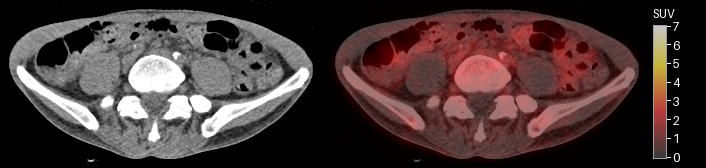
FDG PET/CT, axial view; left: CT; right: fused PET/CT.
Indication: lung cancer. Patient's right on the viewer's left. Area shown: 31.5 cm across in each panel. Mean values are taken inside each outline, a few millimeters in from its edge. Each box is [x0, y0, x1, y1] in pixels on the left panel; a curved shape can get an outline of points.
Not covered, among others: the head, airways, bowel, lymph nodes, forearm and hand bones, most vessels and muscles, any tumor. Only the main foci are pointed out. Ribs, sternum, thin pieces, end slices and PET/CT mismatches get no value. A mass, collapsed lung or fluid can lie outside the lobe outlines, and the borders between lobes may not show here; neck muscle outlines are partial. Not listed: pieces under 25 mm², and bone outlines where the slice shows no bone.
Pelvic level.
Left iliac artery: [173, 52, 188, 62]. The right iliac artery is at [133, 45, 141, 51]. Left iliac vein at [152, 48, 171, 58]. Right iliac vein at [122, 52, 137, 65]. Left paraspinal muscles, [161, 122, 200, 155], mean SUV 0.7. Right paraspinal muscles [101, 114, 148, 155]: mean SUV 0.7. Left gluteus medius, outline 284,94 288,94 285,101 263,118 238,127 226,127 236,117, mean SUV 0.6. Right gluteus medius: [45, 100, 74, 121]. The left psoas muscle is at [190, 57, 229, 93], mean SUV 0.7. Left iliacus muscle at [226, 99, 246, 102]. The right psoas muscle is at [79, 52, 120, 91], mean SUV 0.6. Left iliac bone outline 303,66 308,69 308,76 302,85 235,116 212,135 202,135 202,123 214,116 219,108 260,99: mean SUV 1.2. Right iliac bone outline 18,65 56,96 85,106 97,120 97,128 86,127 60,105 22,82 16,73: mean SUV 1.1. Sacrum [172, 96, 209, 112] and [101, 96, 112, 107] and [121, 97, 132, 104]: mean SUV 1.3. Vertebra, [129, 56, 183, 91] and [121, 103, 146, 118] and [164, 105, 186, 118] and [149, 126, 157, 139], mean SUV 1.9.